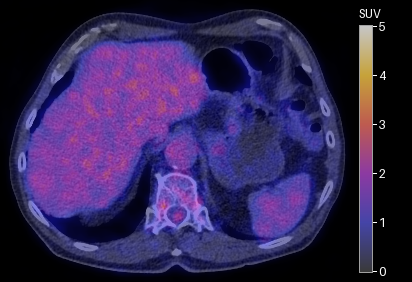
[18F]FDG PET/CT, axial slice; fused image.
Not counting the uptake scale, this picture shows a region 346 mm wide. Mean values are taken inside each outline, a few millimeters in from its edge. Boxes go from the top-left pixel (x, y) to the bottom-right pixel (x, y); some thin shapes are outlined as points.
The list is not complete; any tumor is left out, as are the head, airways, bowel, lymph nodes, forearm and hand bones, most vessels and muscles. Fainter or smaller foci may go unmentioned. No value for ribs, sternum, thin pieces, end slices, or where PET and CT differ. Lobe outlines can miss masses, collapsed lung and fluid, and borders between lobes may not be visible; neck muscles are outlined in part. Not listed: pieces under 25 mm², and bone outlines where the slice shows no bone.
Level of the lung bases and upper abdomen.
Outlined structures:
Liver: (27, 40) to (203, 217); SUVmean 1.8
Right lower lobe: outline (147, 174) (145, 211) (135, 227) (123, 236) (84, 241) (59, 230) (50, 219) (75, 218) (84, 229) (96, 230) (109, 225) (138, 199) and outline (66, 74) (71, 74) (68, 84) (64, 85) (62, 90) (49, 101) (43, 109) (43, 113) (38, 117) (37, 125) (33, 125) (33, 121) (39, 116) (39, 109) (43, 107) (50, 96) (50, 92); SUVmean 0.3
Left upper lobe: (298, 68) to (309, 82)
Spleen: (247, 172) to (309, 236); SUVmean 1.4
Stomach: (196, 46) to (285, 187); SUVmean 0.7
Aorta: (164, 138) to (195, 168); SUVmean 1.7
Inferior vena cava: (143, 135) to (149, 140)
Left deep back muscles: (183, 232) to (248, 259); SUVmean 0.6
Right deep back muscles: (107, 232) to (171, 259); SUVmean 0.6
Vertebrae (parts of two levels): (153, 172) to (200, 233) and (172, 249) to (180, 254); SUVmean 1.5
Right ribs: (52, 71) to (62, 80) and (26, 109) to (35, 127) and (18, 152) to (25, 170) and (29, 200) to (48, 225) and (145, 208) to (154, 227) and (73, 242) to (97, 250)
Left ribs: (320, 98) to (328, 114) and (326, 131) to (334, 147) and (318, 180) to (332, 207) and (200, 208) to (212, 230) and (260, 237) to (291, 247)